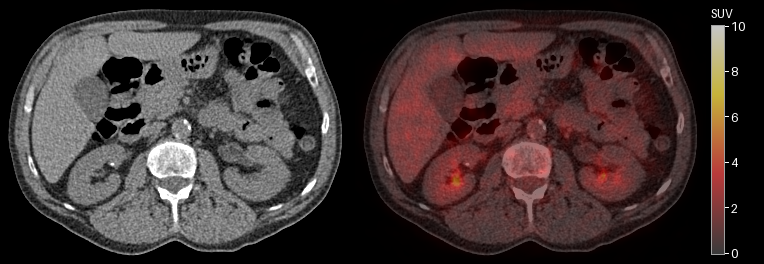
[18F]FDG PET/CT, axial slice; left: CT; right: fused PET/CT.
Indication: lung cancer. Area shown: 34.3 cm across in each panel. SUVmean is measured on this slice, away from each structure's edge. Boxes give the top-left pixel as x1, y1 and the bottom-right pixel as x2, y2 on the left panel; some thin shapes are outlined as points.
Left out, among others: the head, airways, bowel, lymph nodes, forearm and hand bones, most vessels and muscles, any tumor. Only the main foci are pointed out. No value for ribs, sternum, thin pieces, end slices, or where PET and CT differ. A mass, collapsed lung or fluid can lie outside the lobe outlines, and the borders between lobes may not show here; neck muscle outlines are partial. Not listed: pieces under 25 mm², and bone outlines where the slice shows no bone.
The slice passes through the abdomen.
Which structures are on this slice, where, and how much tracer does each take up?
On this slice:
- Gallbladder: x1=73 y1=76 x2=106 y2=120; SUVmean about 1.1, below the liver
- Left kidney: x1=224 y1=145 x2=290 y2=200; SUVmean about 1.6, similar to the liver
- Right kidney: x1=67 y1=144 x2=125 y2=204; SUVmean about 1.9, similar to the liver
- Liver: outline 118,31 196,33 199,40 179,55 159,60 140,60 137,56 109,53 94,75 80,78 74,85 72,96 94,129 62,175 50,183 33,155 32,121 38,96 53,68 75,44 92,36 102,36 108,42 110,34; SUVmean about 1.7
- Pancreas: x1=143 y1=82 x2=180 y2=118; SUVmean about 1.8, similar to the liver
- Stomach: x1=146 y1=45 x2=219 y2=84; SUVmean about 0.8, below the liver
- Aorta: x1=172 y1=119 x2=189 y2=138; SUVmean about 1.4, below the liver
- Inferior vena cava: x1=144 y1=122 x2=163 y2=135
- Left deep back muscles: x1=181 y1=198 x2=249 y2=240; SUVmean about 0.7
- Right deep back muscles: x1=95 y1=199 x2=169 y2=240; SUVmean about 0.8
- Left psoas: x1=200 y1=151 x2=219 y2=186; SUVmean about 0.9
- Right psoas: x1=126 y1=156 x2=145 y2=187; SUVmean about 1.0
- Vertebra: x1=147 y1=143 x2=197 y2=177 and outline 188,187 187,197 179,198 175,204 175,220 170,201 161,198 158,190 166,190 171,195 175,195; SUVmean about 1.9
- Right ribs: x1=29 y1=156 x2=36 y2=173 and x1=64 y1=204 x2=72 y2=209
- Left ribs: x1=306 y1=68 x2=317 y2=84 and x1=321 y1=113 x2=328 y2=132 and x1=303 y1=179 x2=316 y2=193 and x1=268 y1=205 x2=280 y2=211
Increased uptake in or close to the left kidney lies at x1=246 y1=172 x2=250 y2=179; peak SUV 5.0 in this picture. On PET there is increased uptake at x1=97 y1=174 x2=105 y2=186, in or next to the right kidney (peak SUV 5.5 in this picture).